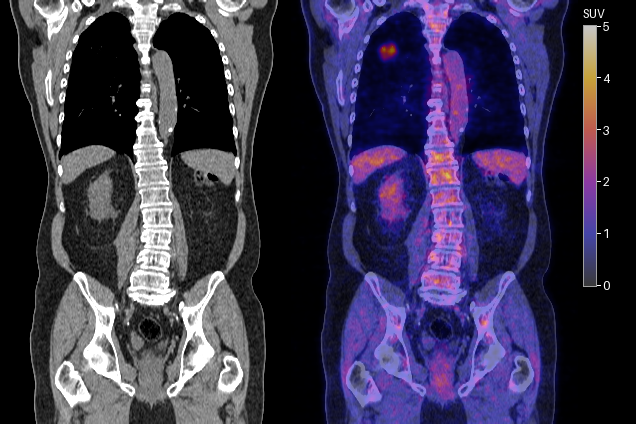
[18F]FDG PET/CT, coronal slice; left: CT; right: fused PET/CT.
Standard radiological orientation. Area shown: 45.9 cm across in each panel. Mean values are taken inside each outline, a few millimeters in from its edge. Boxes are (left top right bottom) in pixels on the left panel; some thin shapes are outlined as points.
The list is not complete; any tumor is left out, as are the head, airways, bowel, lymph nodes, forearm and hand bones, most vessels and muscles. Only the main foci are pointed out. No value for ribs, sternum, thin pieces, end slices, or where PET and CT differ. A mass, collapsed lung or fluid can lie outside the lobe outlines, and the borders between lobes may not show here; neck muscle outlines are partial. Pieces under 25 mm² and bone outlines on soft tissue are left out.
The plane lies in the back part of the trunk.
| Structure | Location | Uptake |
|---|---|---|
| right kidney | (88 173 111 220) | SUVmean 2.2, similar to the liver |
| liver | (63 144 114 183) | SUVmean 2.3 |
| left lower lobe | (171 66 235 153) | SUVmean 0.5, well below the liver |
| right lower lobe | (58 62 139 157) | SUVmean 0.6, well below the liver |
| left upper lobe | (154 13 222 70) | SUVmean 0.4, well below the liver |
| right upper lobe | (68 13 135 82) | SUVmean 0.5 away from the focus, well below the liver |
| spleen | (180 148 234 185) | SUVmean 2.2, similar to the liver |
| aorta | (152 51 177 138) | SUVmean 1.8, below the liver |
| left gluteus medius | (213 281 243 354) | SUVmean 1.0 |
| right gluteus medius | (52 281 82 365) | SUVmean 1.2 |
| left gluteus minimus | (202 308 221 352) | SUVmean 1.1 |
| right gluteus minimus | outline 86,310 92,311 94,321 92,337 81,351 81,354 76,359 68,361 82,335 86,322 | SUVmean 1.3 |
| left psoas | (173 204 186 273) | SUVmean 1.0 |
| left iliacus | (186 281 206 303) | SUVmean 0.5 |
| right psoas | (117 197 137 279) | SUVmean 1.2 |
| right iliopsoas | (90 281 111 305) | SUVmean 0.7 |
| left ilium, acetabulum and ischium | outline 216,270 223,274 223,279 215,287 201,313 202,333 212,347 212,354 206,358 201,369 186,378 176,393 168,397 166,388 180,378 180,358 182,357 183,345 187,335 185,323 183,322 183,308 191,308 199,303 206,294 211,276 | SUVmean 1.2 |
| right ilium and acetabulum | outline 76,272 83,274 87,281 90,295 95,301 104,308 111,308 112,310 113,318 109,335 117,358 118,382 95,370 93,358 91,357 90,361 84,350 93,339 95,315 89,302 82,294 79,285 73,279 | SUVmean 1.1 |
| right inferior pubic (ischiopubic) ramus and ischium | (121 383 134 395) | - |
| sacrum | (130 293 170 305) | SUVmean 1.3 |
| right clavicle | (81 0 93 5) | - |
| left femur | (218 355 242 393) and (200 353 211 365) | SUVmean 0.6 |
| right femur | (55 362 89 406) and (85 353 100 370) | SUVmean 0.8 |
| left humerus | (216 0 245 10) | SUVmean 0.7 |
| right humerus | (34 0 63 18) | SUVmean 0.6 |
| left scapula | (219 9 230 16) | - |
| right scapula | (46 6 67 37) and (45 69 52 104) and (71 0 80 10) | SUVmean 1.3 |
| vertebrae (parts of 16 levels) | (119 0 156 18) and (133 21 153 33) and (136 34 151 46) and (140 47 148 59) and (142 60 148 63) and (145 88 148 91) and (140 99 148 100) and (136 101 151 115) and (135 116 153 130) and (133 131 162 147) and (135 148 165 166) and (136 167 167 185) and (140 188 170 205) and (142 208 171 226) and (140 229 170 249) and (136 250 170 271) and (128 270 170 292) | SUVmean 2.2 |
| right ribs | (112 2 118 7) and (86 17 93 23) and (129 17 132 22) and (73 36 78 42) and (66 51 70 59) and (63 64 68 72) and (60 79 65 87) and (60 94 64 102) and (58 113 62 123) and (57 135 59 143) and (58 165 61 173) and (60 203 64 211) | - |
| left ribs | (163 4 179 10) and (196 17 204 23) and (157 19 159 23) and (211 30 217 37) and (219 43 224 52) and (222 56 226 63) and (225 69 229 78) and (227 84 232 95) and (230 105 233 115) and (232 128 236 138) and (235 158 238 168) and (236 191 238 200) | - |
There is a focus of increased uptake in the right lung field, in or next to the right upper lobe (peak SUV 4.0 in this picture), at (97 47 103 53). Focal uptake at the edge of the right upper lobe, at (91 47 93 52): peak SUV 3.8 in this picture.